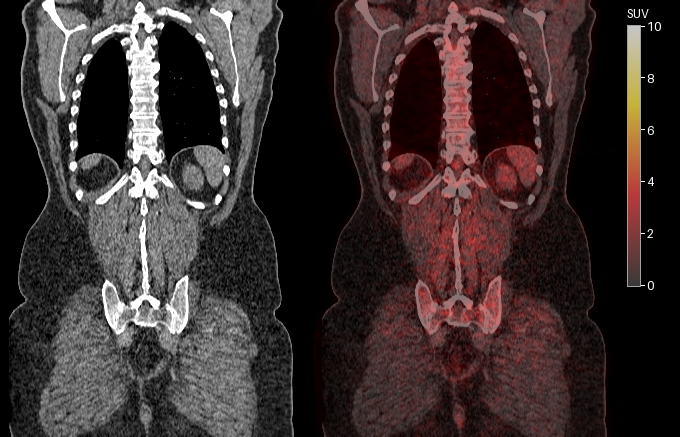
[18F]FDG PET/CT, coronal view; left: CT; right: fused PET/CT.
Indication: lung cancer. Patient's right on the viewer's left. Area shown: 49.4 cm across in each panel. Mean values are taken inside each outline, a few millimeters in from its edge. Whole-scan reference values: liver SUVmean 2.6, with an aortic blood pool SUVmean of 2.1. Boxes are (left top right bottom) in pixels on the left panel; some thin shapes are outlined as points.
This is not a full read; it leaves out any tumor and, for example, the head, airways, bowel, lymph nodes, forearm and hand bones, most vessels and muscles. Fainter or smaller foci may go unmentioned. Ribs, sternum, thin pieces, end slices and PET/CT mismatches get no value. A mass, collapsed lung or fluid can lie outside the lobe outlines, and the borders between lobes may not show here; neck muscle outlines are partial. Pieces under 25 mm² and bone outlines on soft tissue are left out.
The plane lies in the back part of the trunk.
The left kidney is at (183 165 203 188), SUVmean about 2.3, similar to the liver. Liver at (82 154 98 168). Left lower lobe (158 47 222 160): SUVmean about 0.6, well below the liver. Right lower lobe, (77 66 126 166), SUVmean about 0.6, well below the liver. Left upper lobe (158 23 209 76): SUVmean about 0.6, well below the liver. The right upper lobe is at (85 41 123 83), SUVmean about 0.7, well below the liver. The spleen is at (193 146 223 187), SUVmean about 2.1, below the liver. Left deep back muscles, (147 191 194 295) and (143 0 164 14), SUVmean about 1.6. Right deep back muscles (92 193 140 299) and (115 0 135 22): SUVmean about 1.4. The left gluteus maximus is at (174 294 253 436), SUVmean about 0.8. Right gluteus maximus, (45 287 123 436), SUVmean about 0.7. The left gluteus medius is at (190 283 201 297). Left ilium (171 276 187 331): SUVmean about 2.1. The right ilium is at (102 279 120 325), SUVmean about 1.9. The sacrum is at (113 293 173 333), SUVmean about 1.9. Left scapula outline 211,8 216,9 217,11 223,11 224,9 230,9 231,11 231,20 229,23 229,35 231,38 231,46 232,47 232,52 234,54 234,57 235,58 235,67 236,68 236,72 237,73 237,95 238,96 237,98 237,100 238,101 237,103 237,106 236,106 236,105 234,104 233,102 233,94 235,91 235,86 236,85 236,73 235,72 235,64 234,63 233,56 231,52 231,49 230,48 230,39 229,38 229,32 226,27 226,24 224,22 223,22 223,21 221,20 221,19 219,18 218,16 215,16 214,14 212,14 210,10: SUVmean about 1.2. Right scapula, outline 45,0 52,0 54,10 66,30 73,30 79,24 84,26 82,29 77,29 67,36 60,73 60,87 64,96 62,100 59,89 59,69 65,36 43,8 42,4, SUVmean about 1.0. Vertebrae (parts of 17 levels), (135 2 143 12) and (157 8 164 14) and (132 13 151 23) and (120 23 137 35) and (144 24 156 31) and (130 36 140 53) and (143 38 151 53) and (130 54 154 68) and (131 69 154 83) and (131 84 156 98) and (131 98 156 115) and (130 116 157 132) and (133 133 156 149) and (147 150 157 164) and (133 152 139 162) and (129 167 159 196) and (129 188 133 196) and (153 188 157 198) and (141 199 146 215) and (139 219 144 237) and (141 238 145 256) and (143 257 147 277) and (141 278 148 292), SUVmean about 2.0. Right ribs at outline 113,24 117,24 118,26 120,24 121,31 112,31 104,37 99,38 97,42 93,42 93,39 98,34 104,32 and (121 38 129 44) and (126 51 130 59) and (82 54 92 63) and (77 73 83 82) and (73 90 79 98) and (71 105 76 115) and (69 122 75 132) and (129 131 131 136) and (70 141 76 151) and (127 150 131 157) and (70 161 76 170) and outline 122,176 128,176 125,183 116,188 104,202 98,202 98,197 103,195 108,189 111,189 and (76 189 81 198). The left ribs are at (167 9 189 22) and (157 23 163 29) and (195 34 203 42) and (151 36 156 44) and (205 51 212 61) and (211 69 217 78) and (216 84 222 93) and (219 99 226 108) and (220 116 225 125) and (222 137 226 147) and (158 150 163 160) and (223 165 228 173) and (160 176 172 187) and (215 193 220 203) and (185 199 203 207).